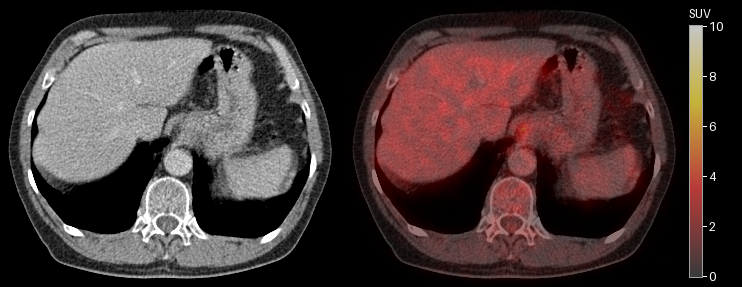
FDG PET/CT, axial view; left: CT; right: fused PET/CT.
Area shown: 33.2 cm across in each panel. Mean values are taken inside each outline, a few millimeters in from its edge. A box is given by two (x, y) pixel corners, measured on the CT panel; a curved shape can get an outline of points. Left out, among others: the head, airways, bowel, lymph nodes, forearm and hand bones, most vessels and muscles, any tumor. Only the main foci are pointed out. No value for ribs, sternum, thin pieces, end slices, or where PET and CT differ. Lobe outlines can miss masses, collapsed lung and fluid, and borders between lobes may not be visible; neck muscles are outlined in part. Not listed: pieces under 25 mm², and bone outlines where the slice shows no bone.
Abdomen.
Liver (42, 38)-(211, 162): mean SUV 2.3. Spleen (223, 154)-(271, 196): mean SUV 1.6. The stomach with its contents is at (182, 45)-(256, 156), mean SUV 1.6; within 1 cm of its outline or inside it: SUV up to 4.7 here. Aorta (163, 149)-(191, 174): mean SUV 1.8. IVC at (132, 123)-(150, 138). Left paraspinal muscles (172, 242)-(250, 265): mean SUV 0.8. Right paraspinal muscles, (86, 236)-(161, 261), mean SUV 0.9. The vertebra is at (143, 177)-(190, 244), mean SUV 2.0. The right ribs are at (43, 74)-(53, 87) and (28, 109)-(33, 122) and (28, 169)-(36, 191) and (133, 216)-(144, 230) and (63, 223)-(81, 235). The left ribs are at (302, 100)-(308, 114) and (311, 154)-(315, 174) and (189, 218)-(207, 238) and (262, 228)-(279, 241).